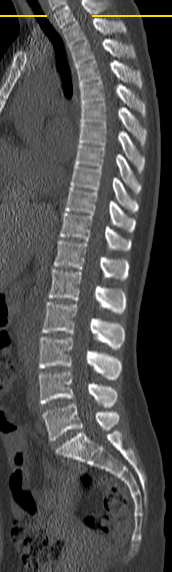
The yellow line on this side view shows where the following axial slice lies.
Level: T1.
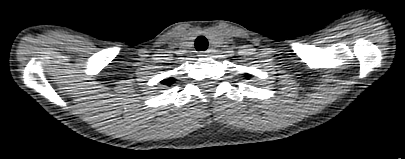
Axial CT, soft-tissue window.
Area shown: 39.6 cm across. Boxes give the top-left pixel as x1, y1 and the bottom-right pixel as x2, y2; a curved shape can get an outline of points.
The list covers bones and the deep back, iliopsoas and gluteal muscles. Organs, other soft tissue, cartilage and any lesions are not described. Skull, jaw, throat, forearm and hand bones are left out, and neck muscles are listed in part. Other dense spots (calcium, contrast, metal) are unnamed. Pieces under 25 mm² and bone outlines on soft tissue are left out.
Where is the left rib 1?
At x1=225 y1=62 x2=267 y2=78.
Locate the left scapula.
At x1=353 y1=38 x2=380 y2=77.
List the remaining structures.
T1: x1=188 y1=59 x2=224 y2=79 and x1=216 y1=91 x2=222 y2=95
Part of T2: x1=174 y1=85 x2=198 y2=105 and x1=217 y1=82 x2=242 y2=101
Right scapula: x1=25 y1=50 x2=64 y2=106
Right clavicle: x1=57 y1=47 x2=119 y2=74
Left rib 2: x1=238 y1=83 x2=273 y2=98
Right rib 2: x1=145 y1=86 x2=179 y2=107
Left clavicle: x1=291 y1=43 x2=352 y2=67
Right rib 1: x1=147 y1=63 x2=187 y2=85
Left paraspinal muscles: x1=214 y1=99 x2=242 y2=122
Right paraspinal muscles: x1=174 y1=100 x2=204 y2=125